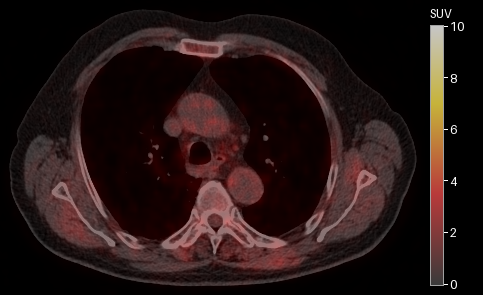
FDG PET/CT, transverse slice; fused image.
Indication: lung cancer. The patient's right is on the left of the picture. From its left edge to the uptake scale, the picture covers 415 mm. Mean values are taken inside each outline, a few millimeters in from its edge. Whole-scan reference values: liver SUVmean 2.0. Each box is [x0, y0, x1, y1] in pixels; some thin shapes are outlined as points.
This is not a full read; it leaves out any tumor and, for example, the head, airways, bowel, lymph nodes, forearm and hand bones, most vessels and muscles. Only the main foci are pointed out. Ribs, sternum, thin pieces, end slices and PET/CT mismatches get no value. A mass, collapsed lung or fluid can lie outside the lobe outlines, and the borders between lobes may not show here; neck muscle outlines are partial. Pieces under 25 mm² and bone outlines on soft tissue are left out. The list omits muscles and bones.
The slice passes through the chest.
| Structure | Location | Uptake |
|---|---|---|
| upper lobe of the left lung | [211, 55, 328, 233] | mean SUV 0.4, well below the liver |
| upper lobe of the right lung | [81, 48, 201, 238] | mean SUV 0.4, well below the liver |
| aorta | [178, 94, 228, 138] and [228, 166, 262, 204] | mean SUV 1.4, below the liver |